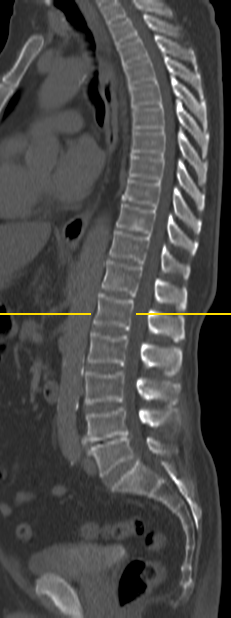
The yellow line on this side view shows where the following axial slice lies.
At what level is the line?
The line crosses the L1 vertebral body.
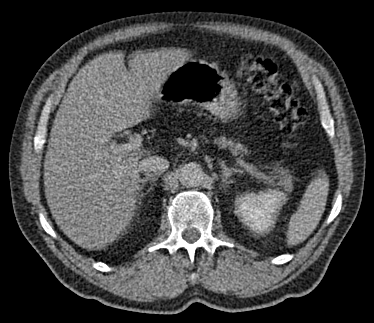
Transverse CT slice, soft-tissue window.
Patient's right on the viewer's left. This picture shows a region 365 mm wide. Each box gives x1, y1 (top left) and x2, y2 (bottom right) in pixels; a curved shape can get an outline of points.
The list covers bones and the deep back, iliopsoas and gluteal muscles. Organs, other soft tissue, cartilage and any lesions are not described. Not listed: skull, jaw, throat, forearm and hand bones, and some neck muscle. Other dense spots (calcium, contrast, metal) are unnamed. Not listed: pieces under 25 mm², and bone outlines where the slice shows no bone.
Anatomy:
- L1 vertebra: outline 187,191 206,195 212,208 209,233 216,240 231,243 232,247 218,245 212,253 199,245 194,249 192,261 185,247 174,251 166,247 149,250 172,233 169,208 176,195
- Left 9th rib: x1=323 y1=120 x2=332 y2=134
- Left 10th rib: x1=329 y1=194 x2=342 y2=220
- Left 11th rib: x1=273 y1=254 x2=292 y2=264
- Right 9th rib: x1=35 y1=137 x2=43 y2=148
- Right 10th rib: x1=39 y1=214 x2=54 y2=236
- Right 11th rib: x1=93 y1=262 x2=109 y2=270
- Left deep back muscles: x1=198 y1=249 x2=271 y2=291
- Right deep back muscles: x1=113 y1=254 x2=188 y2=296